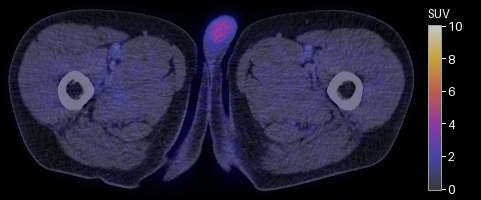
PET/CT with FDG, transverse slice; PET fused with CT.
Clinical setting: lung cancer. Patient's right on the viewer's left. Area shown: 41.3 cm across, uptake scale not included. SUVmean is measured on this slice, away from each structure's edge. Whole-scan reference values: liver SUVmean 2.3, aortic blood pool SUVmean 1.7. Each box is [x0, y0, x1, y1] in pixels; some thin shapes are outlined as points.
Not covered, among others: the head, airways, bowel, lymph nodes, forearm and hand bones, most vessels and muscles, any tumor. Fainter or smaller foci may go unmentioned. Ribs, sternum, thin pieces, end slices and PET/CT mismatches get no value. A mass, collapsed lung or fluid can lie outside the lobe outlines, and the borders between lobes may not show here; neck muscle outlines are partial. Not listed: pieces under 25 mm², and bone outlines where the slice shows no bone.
Upper thighs.
Anatomy and uptake:
- Left gluteus maximus: [271, 123, 350, 170]; SUVmean 0.6
- Right gluteus maximus: [65, 126, 144, 167]; SUVmean 0.6
- Left femur: [327, 71, 362, 110]; SUVmean 0.5
- Right femur: [58, 71, 93, 109]; SUVmean 0.5
Focal uptake in the region below the hip bones, near the midline, at [216, 28, 220, 37]: peak SUV 4.2 in this picture.